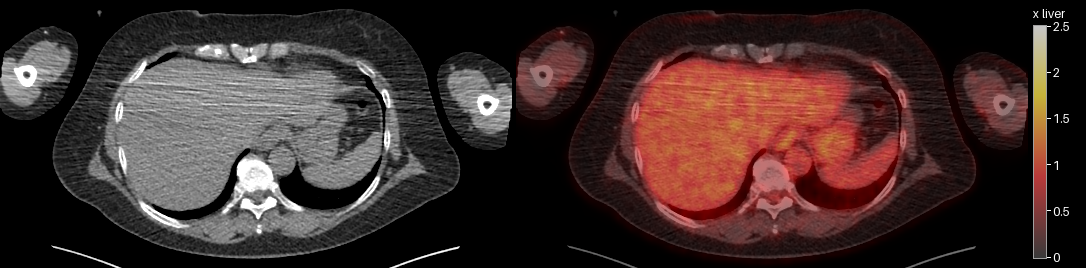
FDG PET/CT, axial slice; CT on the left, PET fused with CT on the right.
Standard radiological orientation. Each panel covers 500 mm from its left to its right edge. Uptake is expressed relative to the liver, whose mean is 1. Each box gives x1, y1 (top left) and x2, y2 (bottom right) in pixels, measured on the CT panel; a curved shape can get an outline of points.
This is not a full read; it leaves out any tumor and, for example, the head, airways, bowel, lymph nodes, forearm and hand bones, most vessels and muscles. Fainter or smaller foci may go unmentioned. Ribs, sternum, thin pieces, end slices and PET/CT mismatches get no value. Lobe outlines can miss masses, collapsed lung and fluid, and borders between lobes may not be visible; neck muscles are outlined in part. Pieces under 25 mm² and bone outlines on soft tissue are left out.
Lower chest and upper abdomen.
| Structure | Location | Uptake |
|---|---|---|
| liver | x1=121 y1=59 x2=286 y2=208 | here 1.1 times the whole liver's mean |
| lower lobe of the left lung | x1=281 y1=159 x2=380 y2=208 and x1=381 y1=99 x2=384 y2=110 | about 0.4 x liver |
| lower lobe of the right lung | outline 245,150 248,152 235,165 231,192 220,207 197,218 175,218 156,208 188,211 208,205 222,192 229,181 233,163 | - |
| middle lobe of the right lung | x1=158 y1=54 x2=172 y2=61 | - |
| upper lobe of the left lung | x1=365 y1=76 x2=380 y2=96 | - |
| spleen | x1=305 y1=133 x2=380 y2=185 | about 0.8 x liver |
| stomach with its contents | x1=298 y1=108 x2=344 y2=164 | about 1.1 x liver |
| right ventricle | x1=311 y1=75 x2=323 y2=80 | - |
| aorta | x1=270 y1=148 x2=295 y2=176 | about 0.8 x liver |
| IVC | x1=236 y1=131 x2=252 y2=147 | - |
| left paraspinal muscles | x1=263 y1=209 x2=314 y2=233 | about 0.3 x liver |
| right paraspinal muscles | x1=206 y1=212 x2=253 y2=237 | about 0.3 x liver |
| left humerus | x1=477 y1=95 x2=498 y2=115 | about 0.3 x liver |
| right humerus | x1=14 y1=65 x2=36 y2=86 | about 0.3 x liver |
| sternum | x1=243 y1=54 x2=256 y2=61 | - |
| vertebrae (parts of two levels) | x1=237 y1=160 x2=273 y2=191 and x1=266 y1=197 x2=274 y2=202 and x1=240 y1=202 x2=276 y2=217 | - |
| right ribs | x1=129 y1=61 x2=145 y2=80 and x1=115 y1=103 x2=122 y2=122 and x1=120 y1=148 x2=125 y2=173 and x1=223 y1=187 x2=241 y2=213 and outline 140,202 166,217 173,218 181,225 188,225 187,227 164,224 147,213 141,207 | - |
| left ribs | x1=358 y1=63 x2=374 y2=76 and x1=381 y1=89 x2=390 y2=107 and x1=385 y1=131 x2=388 y2=150 and x1=348 y1=177 x2=379 y2=210 and x1=273 y1=185 x2=302 y2=210 | - |